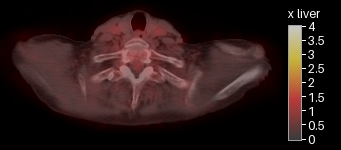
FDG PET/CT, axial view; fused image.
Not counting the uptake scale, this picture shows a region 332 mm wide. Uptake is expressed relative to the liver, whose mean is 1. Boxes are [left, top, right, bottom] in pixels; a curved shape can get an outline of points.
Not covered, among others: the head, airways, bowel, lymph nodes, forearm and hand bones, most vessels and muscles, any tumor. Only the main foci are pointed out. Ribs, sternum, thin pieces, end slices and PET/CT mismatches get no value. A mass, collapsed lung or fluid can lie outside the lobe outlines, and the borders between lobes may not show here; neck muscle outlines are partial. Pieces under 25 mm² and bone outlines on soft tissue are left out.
The slice passes through the thoracic inlet.
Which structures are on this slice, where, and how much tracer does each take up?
| Structure | Location | Uptake |
|---|---|---|
| left lobe of the thyroid | [146, 21, 154, 33] | - |
| right lobe of the thyroid | [121, 21, 130, 36] | - |
| left paraspinal muscles | [140, 83, 161, 106] | about 0.5 x liver |
| right paraspinal muscles | [110, 80, 129, 105] | about 0.4 x liver |
| left scapula | [215, 71, 255, 96] | - |
| vertebrae (parts of three levels) | [125, 38, 147, 48] and [122, 50, 150, 63] and outline 122,66 135,79 149,67 160,75 162,81 146,80 140,86 133,107 132,83 127,78 110,80 113,72 | - |
| right ribs | [94, 50, 123, 61] and [94, 66, 116, 80] | - |
| left ribs | [149, 50, 182, 66] and outline 157,65 163,70 183,80 185,84 183,86 178,86 172,83 155,68 | - |